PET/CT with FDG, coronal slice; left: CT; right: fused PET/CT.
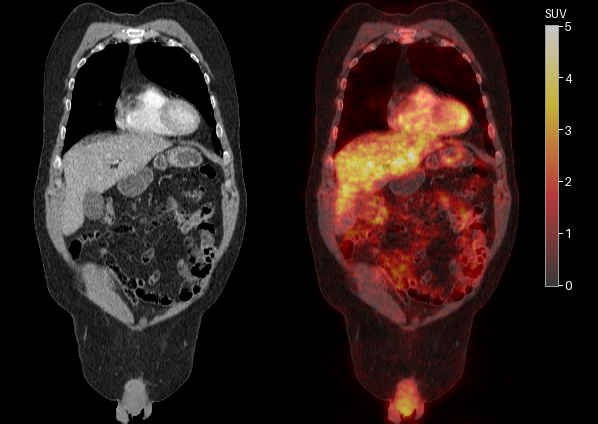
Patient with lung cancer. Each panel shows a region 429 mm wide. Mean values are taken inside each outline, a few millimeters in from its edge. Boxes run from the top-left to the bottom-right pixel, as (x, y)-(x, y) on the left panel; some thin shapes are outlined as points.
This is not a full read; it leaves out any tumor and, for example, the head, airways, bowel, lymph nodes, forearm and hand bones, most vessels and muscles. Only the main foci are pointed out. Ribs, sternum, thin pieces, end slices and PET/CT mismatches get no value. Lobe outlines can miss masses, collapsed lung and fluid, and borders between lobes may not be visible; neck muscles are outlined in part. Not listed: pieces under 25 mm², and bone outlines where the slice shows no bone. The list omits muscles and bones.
The plane lies in the front part of the trunk.
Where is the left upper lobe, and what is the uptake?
Outline (143, 43) (158, 43) (164, 49) (167, 47) (181, 49) (196, 64) (206, 86) (214, 122) (214, 132) (220, 144) (220, 153) (215, 151) (212, 140) (214, 129) (207, 123) (197, 105) (189, 98) (183, 97) (160, 83) (154, 82) (143, 74) (138, 65) (136, 53) (136, 49); SUVmean about 0.5.
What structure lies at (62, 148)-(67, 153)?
Right lower lobe.
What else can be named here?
Right upper lobe: (73, 43)-(127, 93); SUVmean about 0.3
Left ventricle: (173, 105)-(196, 128); SUVmean about 3.0
Liver: (60, 135)-(171, 234); SUVmean about 2.9
Stomach: (153, 146)-(201, 170) and (117, 167)-(152, 196); SUVmean about 1.2
Right atrium: (114, 99)-(124, 127)
Portal and splenic vein: (113, 159)-(117, 164)
Myocardium: (161, 98)-(200, 136); SUVmean about 2.2
Right ventricle: (125, 86)-(171, 136); SUVmean about 2.4
Right middle lobe: (64, 92)-(117, 147); SUVmean about 0.5
Gallbladder: (82, 189)-(102, 219); SUVmean about 1.8